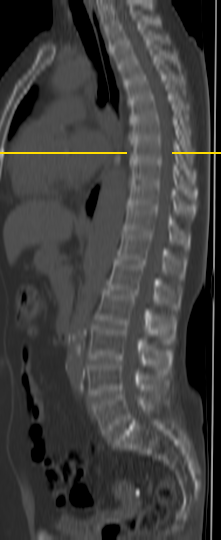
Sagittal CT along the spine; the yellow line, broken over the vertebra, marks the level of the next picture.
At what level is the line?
The line runs through the body of T8.
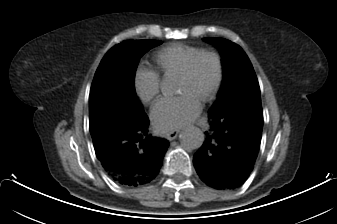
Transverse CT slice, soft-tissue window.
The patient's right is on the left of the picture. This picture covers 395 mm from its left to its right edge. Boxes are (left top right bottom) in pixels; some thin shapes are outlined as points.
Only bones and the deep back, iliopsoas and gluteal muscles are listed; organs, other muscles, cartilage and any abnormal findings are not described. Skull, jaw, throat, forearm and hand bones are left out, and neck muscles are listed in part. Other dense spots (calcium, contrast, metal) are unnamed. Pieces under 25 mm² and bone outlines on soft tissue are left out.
| Structure | Location |
|---|---|
| part of T7 | (175 192 178 201) |
| T8 vertebra | (165 149 191 175) and (163 180 192 190) |
| left 5th rib | (258 78 262 92) |
| left 6th rib | (263 109 268 123) |
| left 7th rib | (260 135 265 152) |
| left 8th rib | (239 173 254 193) |
| right 5th rib | (85 85 88 101) |
| right 6th rib | (84 117 88 132) |
| right 7th rib | (88 143 95 161) |
| right 8th rib | (103 176 121 192) |
| sternum | (165 29 187 37) |
| left scapula | (268 133 279 159) |
| right scapula | (70 138 92 177) |
| left deep back muscles | (181 190 211 202) |
| right deep back muscles | (145 188 173 201) |